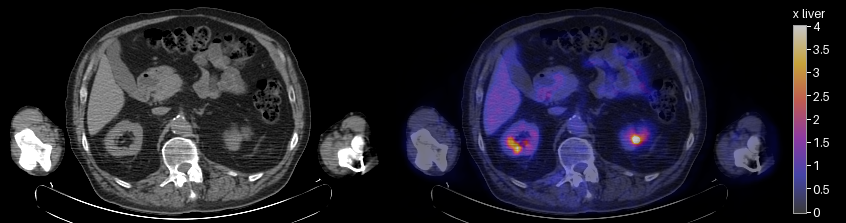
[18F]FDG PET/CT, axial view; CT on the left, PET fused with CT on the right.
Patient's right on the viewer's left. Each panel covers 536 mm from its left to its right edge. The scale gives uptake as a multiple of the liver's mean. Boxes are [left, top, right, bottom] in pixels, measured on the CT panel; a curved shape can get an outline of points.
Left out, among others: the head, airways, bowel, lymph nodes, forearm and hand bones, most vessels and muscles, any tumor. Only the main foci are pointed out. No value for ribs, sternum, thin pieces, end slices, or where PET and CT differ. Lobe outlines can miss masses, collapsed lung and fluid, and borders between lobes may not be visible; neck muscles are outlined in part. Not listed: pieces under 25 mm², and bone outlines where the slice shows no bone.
Abdominal level.
[{"structure": "left adrenal gland", "location": "[195, 106, 204, 115]"}, {"structure": "gallbladder", "location": "[106, 43, 135, 92]", "uptake": "mean uptake 0.5 times the liver's"}, {"structure": "left kidney", "location": "[225, 128, 249, 150]", "uptake": "mean uptake 1.5 times the liver's"}, {"structure": "right kidney", "location": "[104, 121, 142, 155]", "uptake": "mean uptake 1.3 times the liver's"}, {"structure": "liver", "location": "[87, 56, 124, 134]", "uptake": "here 1.0 times the whole liver's mean"}, {"structure": "pancreas", "location": "[153, 73, 182, 100]", "uptake": "mean uptake 0.7 times the liver's"}, {"structure": "stomach", "location": "[149, 66, 173, 79]"}, {"structure": "aorta", "location": "[170, 116, 189, 133]", "uptake": "mean uptake 0.8 times the liver's"}, {"structure": "inferior vena cava", "location": "[153, 106, 168, 114]"}, {"structure": "portal and splenic vein", "location": "[166, 89, 179, 98]"}, {"structure": "left deep back muscles", "location": "[198, 172, 246, 200]", "uptake": "mean uptake 0.3 times the liver's"}, {"structure": "right deep back muscles", "location": "[133, 186, 187, 205]", "uptake": "mean uptake 0.4 times the liver's"}, {"structure": "right humerus", "location": "[15, 129, 51, 170]", "uptake": "mean uptake 0.2 times the liver's"}, {"structure": "vertebrae (parts of two levels)", "location": "[161, 138, 202, 186] and [190, 173, 197, 181] and [179, 177, 185, 185]", "uptake": "mean uptake 0.6 times the liver's"}, {"structure": "right ribs", "location": "[80, 93, 86, 101] and [82, 134, 87, 150] and [115, 179, 129, 187]"}, {"structure": "left ribs", "location": "[289, 88, 294, 101] and [291, 133, 297, 148] and [228, 172, 236, 175] and [249, 173, 262, 180]"}]
On PET there is increased uptake at [234, 134, 248, 144], in or next to the left kidney (peak above 4 times the liver's mean, the top of the scale). On PET there is increased uptake at [111, 137, 125, 153] and [128, 141, 131, 145], in or next to the right kidney (brightest of these: peak above 4 times the liver's mean, the top of the scale).